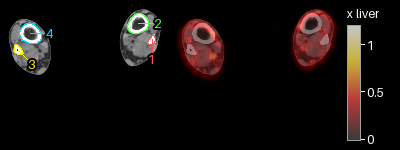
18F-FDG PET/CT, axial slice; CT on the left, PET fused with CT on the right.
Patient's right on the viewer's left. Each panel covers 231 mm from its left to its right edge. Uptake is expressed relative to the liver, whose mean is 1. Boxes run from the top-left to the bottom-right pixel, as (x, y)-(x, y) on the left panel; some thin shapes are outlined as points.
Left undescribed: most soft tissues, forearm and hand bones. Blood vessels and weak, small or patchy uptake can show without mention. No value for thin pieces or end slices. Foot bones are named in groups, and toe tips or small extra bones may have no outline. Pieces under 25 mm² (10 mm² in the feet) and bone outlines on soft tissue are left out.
The slice passes through the lower legs.
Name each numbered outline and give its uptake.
1: left fibula
2: left tibia, about 0.1 x liver
3: right fibula
4: right tibia, about 0.1 x liver